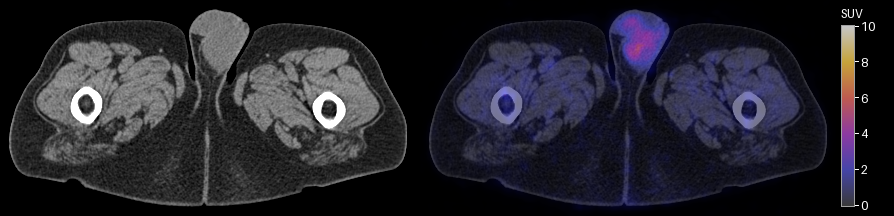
[18F]FDG PET/CT, axial slice; left: CT; right: fused PET/CT.
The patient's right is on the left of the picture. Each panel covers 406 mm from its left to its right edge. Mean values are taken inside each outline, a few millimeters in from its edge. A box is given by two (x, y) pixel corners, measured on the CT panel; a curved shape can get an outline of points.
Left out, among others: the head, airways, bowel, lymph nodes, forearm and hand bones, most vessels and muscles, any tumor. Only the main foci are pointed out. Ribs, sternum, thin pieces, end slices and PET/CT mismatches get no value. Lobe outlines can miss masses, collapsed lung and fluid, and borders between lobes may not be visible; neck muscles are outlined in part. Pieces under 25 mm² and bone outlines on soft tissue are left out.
Upper thighs.
| Structure | Location | Uptake |
|---|---|---|
| left gluteus maximus | (315, 139)-(348, 159) | mean SUV 0.5 |
| right gluteus maximus | (60, 142)-(96, 159) | mean SUV 0.4 |
| left femur | (313, 91)-(345, 128) | mean SUV 0.9 |
| right femur | (70, 86)-(101, 123) | mean SUV 1.3 |
There is a focus of increased uptake in the region below the hip bones, near the midline (SUV up to 5.0 here), at (209, 43)-(224, 56).